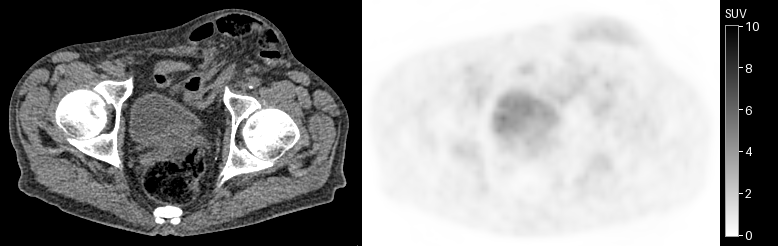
PET/CT with FDG, axial view; CT on the left, PET in inverted gray scale on the right.
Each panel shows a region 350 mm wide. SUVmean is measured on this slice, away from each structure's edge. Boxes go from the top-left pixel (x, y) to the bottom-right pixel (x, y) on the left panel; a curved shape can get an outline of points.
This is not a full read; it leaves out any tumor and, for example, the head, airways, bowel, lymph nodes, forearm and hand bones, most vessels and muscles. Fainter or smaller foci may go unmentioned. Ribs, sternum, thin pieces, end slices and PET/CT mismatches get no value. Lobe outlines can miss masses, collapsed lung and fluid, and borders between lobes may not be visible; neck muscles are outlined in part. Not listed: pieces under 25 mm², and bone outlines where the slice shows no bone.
Pelvis.
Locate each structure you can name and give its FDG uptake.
Urinary bladder (130, 93) to (200, 147): peak SUV 5.0 in this picture. The left femoral artery is at (247, 77) to (260, 88). Right external iliac or femoral artery at (101, 61) to (111, 69). Left femoral vein at (240, 81) to (248, 88). The right external iliac or femoral vein is at (109, 64) to (123, 76). Left gluteus maximus outline (311, 172) (323, 175) (322, 182) (311, 190) (266, 203) (228, 219) (200, 225) (191, 223) (194, 215) (232, 192) (264, 181): SUVmean about 0.6. Right gluteus maximus, outline (34, 155) (56, 158) (79, 167) (98, 183) (111, 187) (136, 204) (143, 212) (143, 219) (139, 222) (127, 219) (50, 188) (34, 173), SUVmean about 0.5. The left gluteus medius is at (300, 157) to (317, 173). The right gluteus medius is at (18, 103) to (49, 153), SUVmean about 0.6. The left gluteus minimus is at (300, 140) to (310, 153). The right gluteus minimus is at (41, 117) to (66, 145). Left iliopsoas (258, 81) to (297, 105): SUVmean about 0.8. Right iliopsoas (63, 60) to (96, 82): SUVmean about 0.7. Left hip bone around the acetabulum, outline (225, 87) (233, 94) (251, 97) (258, 102) (259, 107) (239, 123) (237, 130) (241, 144) (268, 159) (271, 165) (235, 174) (221, 183) (218, 178) (229, 156) (232, 134) (231, 113) (223, 100), SUVmean about 1.4. Right hip bone around the acetabulum (72, 78) to (133, 166): SUVmean about 1.3. Sacrum, (154, 206) to (181, 223), SUVmean about 0.7. Left femur (243, 108) to (299, 161): SUVmean about 1.0. Right femur, (55, 88) to (106, 139), SUVmean about 0.7.
Increased uptake in or close to the urinary bladder lies at (137, 115) to (147, 126) and (150, 102) to (168, 114); brightest of these: peak SUV 5.1 in this picture.